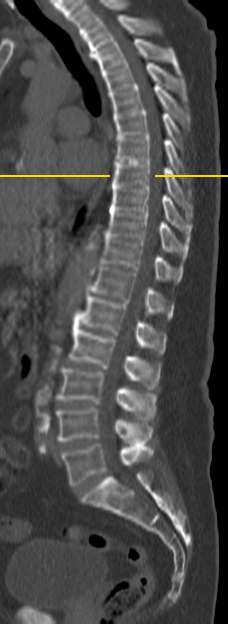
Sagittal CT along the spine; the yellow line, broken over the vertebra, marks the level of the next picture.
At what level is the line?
The slice is at T8.
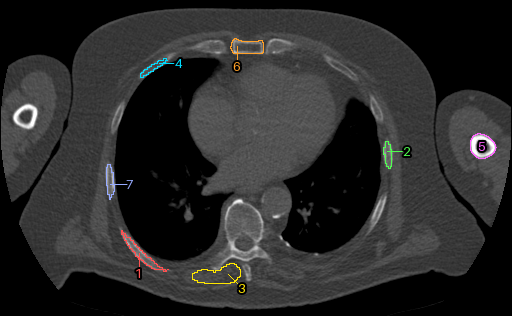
CT, axial slice, bone window.
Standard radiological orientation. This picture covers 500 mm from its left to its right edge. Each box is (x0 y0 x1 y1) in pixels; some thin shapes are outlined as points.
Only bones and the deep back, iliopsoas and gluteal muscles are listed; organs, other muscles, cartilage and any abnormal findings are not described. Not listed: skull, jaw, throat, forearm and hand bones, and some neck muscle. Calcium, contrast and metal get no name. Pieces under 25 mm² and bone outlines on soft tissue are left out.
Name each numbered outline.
1: right rib 8
2: left rib 7
3: right paraspinal muscles
4: right rib 5
5: left humerus
6: sternum
7: right rib 7
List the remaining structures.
Part of T7: (241 263 250 280)
T8: (209 200 271 269)
Left rib 5: (326 56 356 80)
Left rib 6: (371 96 382 122)
Left rib 8: (366 196 385 234)
Right rib 6: (111 104 123 134)
Right humerus: (13 103 38 129)
Left paraspinal muscles: (254 263 296 280)